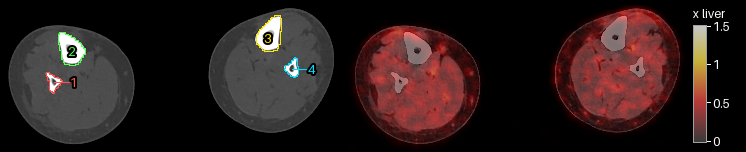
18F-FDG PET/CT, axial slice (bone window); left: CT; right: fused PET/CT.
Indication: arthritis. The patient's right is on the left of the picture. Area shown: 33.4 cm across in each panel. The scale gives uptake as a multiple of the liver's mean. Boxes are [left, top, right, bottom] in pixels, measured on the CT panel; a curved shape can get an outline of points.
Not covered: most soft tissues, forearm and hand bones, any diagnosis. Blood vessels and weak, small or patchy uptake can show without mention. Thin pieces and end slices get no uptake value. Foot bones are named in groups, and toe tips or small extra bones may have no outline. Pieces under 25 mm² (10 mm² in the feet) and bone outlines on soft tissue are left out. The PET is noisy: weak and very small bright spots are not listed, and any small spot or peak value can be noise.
The slice passes through the lower legs.
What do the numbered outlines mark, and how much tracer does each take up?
1: right fibula
2: right tibia, mean uptake 0.1 times the liver's
3: left tibia, mean uptake 0.1 times the liver's
4: left fibula